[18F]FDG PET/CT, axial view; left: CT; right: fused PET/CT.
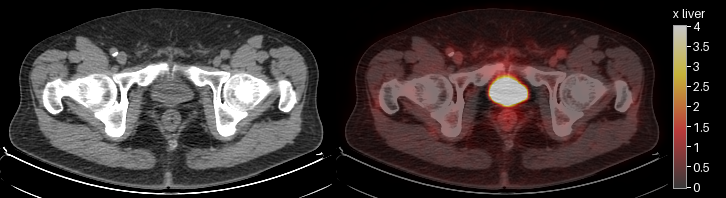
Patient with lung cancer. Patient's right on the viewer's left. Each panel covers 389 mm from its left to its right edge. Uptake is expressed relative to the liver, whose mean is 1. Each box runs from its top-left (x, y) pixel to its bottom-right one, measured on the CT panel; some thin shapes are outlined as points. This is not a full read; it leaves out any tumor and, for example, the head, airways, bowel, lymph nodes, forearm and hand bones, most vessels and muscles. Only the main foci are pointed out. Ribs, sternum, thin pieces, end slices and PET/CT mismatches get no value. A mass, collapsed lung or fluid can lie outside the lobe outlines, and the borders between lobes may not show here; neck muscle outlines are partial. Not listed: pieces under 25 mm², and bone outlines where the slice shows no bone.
Pelvis.
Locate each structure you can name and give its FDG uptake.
| Structure | Location | Uptake |
|---|---|---|
| urinary bladder | (151, 71) to (192, 104) | peak over 4 x liver, where the scale ends |
| left external iliac or femoral artery | (220, 50) to (228, 58) | - |
| right external iliac or femoral artery | (109, 48) to (117, 55) | - |
| left external iliac or femoral vein | (212, 56) to (221, 66) | - |
| right external iliac or femoral vein | (116, 52) to (126, 64) | - |
| left gluteus maximus | outline (293, 112) (299, 115) (296, 134) (273, 149) (220, 167) (197, 169) (188, 164) (187, 157) (191, 151) (207, 151) (233, 143) (255, 129) (284, 119) | mean uptake 0.3 times the liver's |
| right gluteus maximus | outline (41, 113) (58, 122) (87, 130) (109, 145) (146, 153) (152, 158) (152, 163) (146, 168) (120, 167) (96, 162) (65, 150) (52, 143) (42, 131) (39, 123) | mean uptake 0.3 times the liver's |
| right gluteus medius | (32, 72) to (46, 96) | - |
| left iliopsoas | (230, 45) to (257, 69) | mean uptake 0.3 times the liver's |
| right iliopsoas | (81, 45) to (108, 68) | mean uptake 0.4 times the liver's |
| left acetabulum, superior pubic ramus and ischium | outline (191, 67) (229, 73) (230, 76) (220, 87) (220, 100) (246, 112) (235, 124) (232, 134) (224, 136) (218, 131) (212, 91) (207, 85) (195, 83) (195, 73) (189, 69) | mean uptake 0.4 times the liver's |
| right acetabulum, superior pubic ramus and ischium | outline (162, 64) (165, 67) (149, 83) (136, 85) (128, 92) (124, 130) (119, 136) (109, 135) (105, 124) (95, 113) (121, 99) (120, 88) (113, 75) (133, 73) | mean uptake 0.4 times the liver's |
| left femur | (223, 73) to (270, 112) and (279, 81) to (295, 110) | mean uptake 0.2 times the liver's |
| right femur | (43, 73) to (116, 113) | mean uptake 0.3 times the liver's |